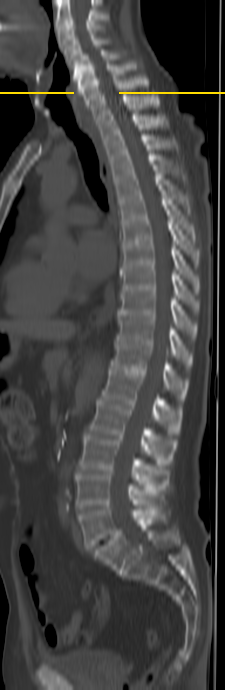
The yellow line on this side view shows where the following axial slice lies.
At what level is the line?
The line crosses the C7 vertebral body.
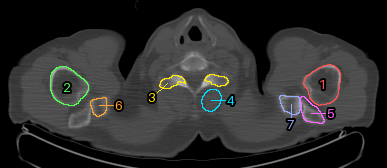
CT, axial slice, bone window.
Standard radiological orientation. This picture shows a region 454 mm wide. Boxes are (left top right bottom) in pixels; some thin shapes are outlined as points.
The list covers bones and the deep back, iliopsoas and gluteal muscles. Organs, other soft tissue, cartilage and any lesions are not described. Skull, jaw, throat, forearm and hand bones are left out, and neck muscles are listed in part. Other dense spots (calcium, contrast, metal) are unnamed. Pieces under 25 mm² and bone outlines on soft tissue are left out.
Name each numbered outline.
1: left humerus
2: right humerus
3: T1
4: left paraspinal muscles (part)
5: left scapula
6: right clavicle
7: left clavicle
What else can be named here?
C7: (167 53 219 71) and (178 81 210 94)
Right scapula: (69 99 91 127)
Right paraspinal muscles (part): (163 89 188 112)